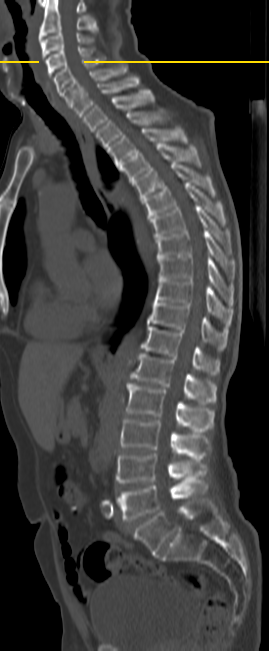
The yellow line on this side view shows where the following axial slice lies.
The slice is at C4.
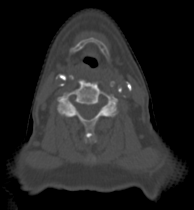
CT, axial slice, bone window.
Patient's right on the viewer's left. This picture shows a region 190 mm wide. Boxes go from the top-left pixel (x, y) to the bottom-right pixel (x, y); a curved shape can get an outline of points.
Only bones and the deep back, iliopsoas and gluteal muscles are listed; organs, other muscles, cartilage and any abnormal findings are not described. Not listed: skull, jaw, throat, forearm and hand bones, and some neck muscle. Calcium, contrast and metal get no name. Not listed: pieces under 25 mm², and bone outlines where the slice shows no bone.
C4 vertebra: outline (80, 79) (91, 84) (96, 82) (100, 92) (112, 95) (116, 100) (104, 94) (99, 94) (95, 103) (80, 103) (76, 101) (75, 94) (57, 100) (64, 93) (78, 89). Part of C5: outline (108, 98) (115, 99) (116, 112) (100, 115) (96, 119) (93, 126) (95, 141) (92, 143) (85, 141) (87, 133) (78, 115) (60, 114) (57, 109) (59, 101) (67, 99) (82, 118) (92, 119) (107, 105).